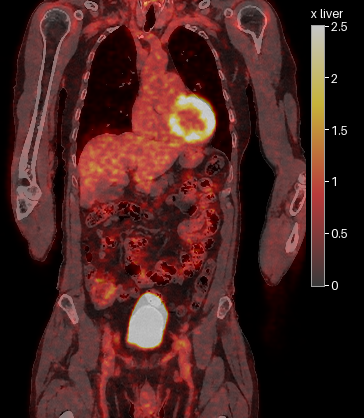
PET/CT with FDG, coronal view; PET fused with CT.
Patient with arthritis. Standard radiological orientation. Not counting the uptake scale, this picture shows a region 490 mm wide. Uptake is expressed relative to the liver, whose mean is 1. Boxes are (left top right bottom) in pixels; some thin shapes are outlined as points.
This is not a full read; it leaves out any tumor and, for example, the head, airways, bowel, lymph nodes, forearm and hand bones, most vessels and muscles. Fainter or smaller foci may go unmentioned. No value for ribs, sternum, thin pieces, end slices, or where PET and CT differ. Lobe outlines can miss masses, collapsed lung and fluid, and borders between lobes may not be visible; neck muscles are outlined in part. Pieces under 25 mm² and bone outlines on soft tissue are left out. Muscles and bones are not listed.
The plane lies in the middle of the trunk.
On this slice:
- Urinary bladder: (125 307 162 349); peak above 2.5 times the liver's mean, the top of the scale
- Gallbladder: (97 186 122 200); mean uptake 0.4 times the liver's
- Liver: (79 131 187 207); mean uptake on this slice 0.9 times the whole liver's mean
- Right lower lobe: (76 145 82 160)
- Right middle lobe: (76 93 135 145); mean uptake 0.2 times the liver's
- Left upper lobe: (169 26 231 153); mean uptake 0.2 times the liver's
- Right upper lobe: (85 25 136 99); mean uptake 0.2 times the liver's
- Pancreas: (150 171 174 194)
- Stomach: (179 148 203 167) and (140 181 152 192); mean uptake 0.7 times the liver's
- Left thyroid lobe: (155 6 166 28)
- Right thyroid lobe: (136 5 143 24)
- Myocardium: outline 182,98 200,99 212,111 215,119 215,130 207,143 180,143 169,134 166,118 168,114 172,114 176,121 177,132 183,138 202,140 208,135 210,121 206,110 202,105 195,102 178,108 175,104 178,99; mean uptake 2.1 times the liver's
- Right atrium: (130 93 158 137); mean uptake 0.9 times the liver's
- Left ventricle: (169 103 209 139); mean uptake 1.5 times the liver's
- Right ventricle: (153 114 172 139); mean uptake 0.9 times the liver's
- Aorta: (142 51 172 110); mean uptake 0.9 times the liver's
- Left external iliac or femoral artery: (182 335 190 367)
- Right external iliac or femoral artery: (101 324 110 368)
- Left external iliac or femoral vein: (177 348 185 369); mean uptake 0.9 times the liver's
- Right external iliac or femoral vein: (107 347 113 368)
- Portal and splenic vein: (128 164 135 168)
- Main pulmonary artery: (164 73 184 98); mean uptake 0.9 times the liver's
Increased uptake in or close to the urinary bladder lies at (128 293 166 347); peak above 2.5 times the liver's mean, the top of the scale.